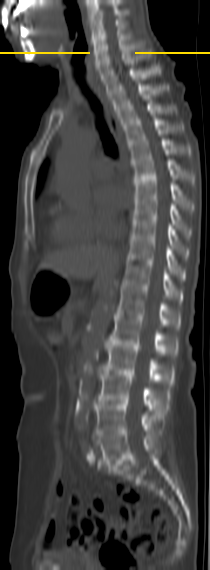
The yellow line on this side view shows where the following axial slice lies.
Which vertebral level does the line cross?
The slice is at C6.
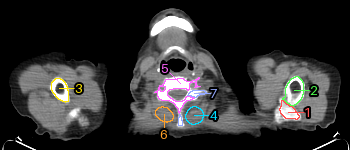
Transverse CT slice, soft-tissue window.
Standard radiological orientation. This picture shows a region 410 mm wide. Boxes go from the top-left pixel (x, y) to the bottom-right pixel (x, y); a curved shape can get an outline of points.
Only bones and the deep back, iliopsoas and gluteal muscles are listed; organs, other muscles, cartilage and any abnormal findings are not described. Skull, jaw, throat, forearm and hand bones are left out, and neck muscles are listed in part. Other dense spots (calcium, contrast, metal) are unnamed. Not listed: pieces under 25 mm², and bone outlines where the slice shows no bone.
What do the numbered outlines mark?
1: left scapula
2: left humerus
3: right humerus
4: left paraspinal muscles (part)
5: C6
6: right paraspinal muscles (part)
7: C7
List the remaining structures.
Left clavicle: (276, 112) to (279, 118)
Right scapula: (70, 110) to (76, 115)